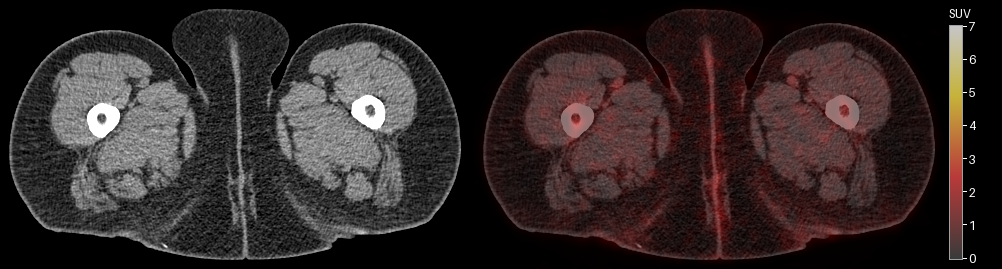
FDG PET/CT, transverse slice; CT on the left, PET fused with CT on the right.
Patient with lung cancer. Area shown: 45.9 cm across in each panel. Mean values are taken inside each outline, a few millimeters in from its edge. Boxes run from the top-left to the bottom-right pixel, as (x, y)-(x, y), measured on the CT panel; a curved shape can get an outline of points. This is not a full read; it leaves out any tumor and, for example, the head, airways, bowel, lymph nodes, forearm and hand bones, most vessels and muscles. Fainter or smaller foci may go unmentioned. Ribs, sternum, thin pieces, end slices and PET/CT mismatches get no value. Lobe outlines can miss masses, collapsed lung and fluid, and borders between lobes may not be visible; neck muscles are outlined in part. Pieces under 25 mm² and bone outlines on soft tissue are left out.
Upper thighs.
| Structure | Location | Uptake |
|---|---|---|
| left femur | (352, 95)-(385, 129) | SUVmean 0.9 |
| right femur | (87, 103)-(119, 137) | SUVmean 1.1 |